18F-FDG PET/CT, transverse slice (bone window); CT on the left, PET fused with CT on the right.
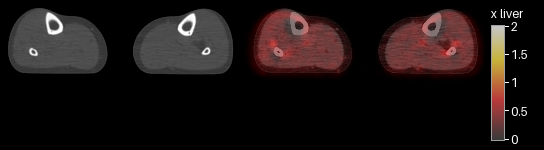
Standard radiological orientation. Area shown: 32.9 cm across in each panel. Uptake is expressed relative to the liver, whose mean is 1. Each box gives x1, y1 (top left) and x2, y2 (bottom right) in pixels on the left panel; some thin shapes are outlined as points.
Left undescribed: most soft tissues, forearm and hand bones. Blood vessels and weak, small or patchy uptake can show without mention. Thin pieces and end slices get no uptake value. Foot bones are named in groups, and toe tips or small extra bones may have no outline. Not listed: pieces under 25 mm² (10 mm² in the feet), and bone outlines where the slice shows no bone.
Lower legs.
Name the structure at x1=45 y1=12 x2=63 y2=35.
Right tibia, mean uptake 0.2 times the liver's.
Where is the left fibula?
At x1=201 y1=47 x2=210 y2=55.
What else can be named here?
Left tibia: x1=177 y1=13 x2=196 y2=36; mean uptake 0.2 times the liver's
Right fibula: x1=29 y1=47 x2=37 y2=56